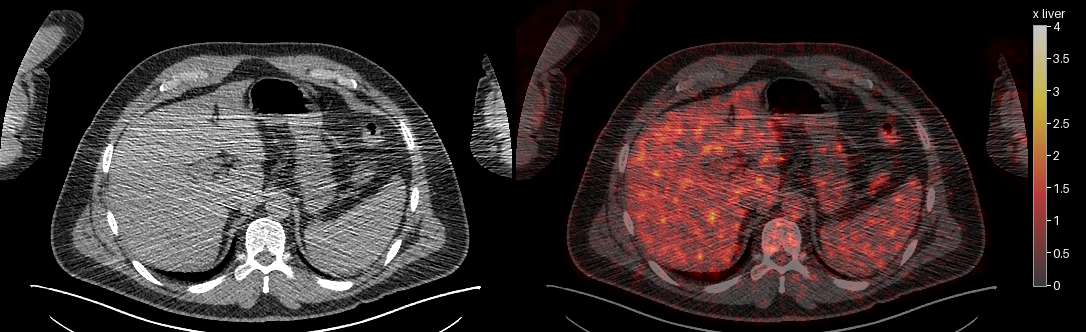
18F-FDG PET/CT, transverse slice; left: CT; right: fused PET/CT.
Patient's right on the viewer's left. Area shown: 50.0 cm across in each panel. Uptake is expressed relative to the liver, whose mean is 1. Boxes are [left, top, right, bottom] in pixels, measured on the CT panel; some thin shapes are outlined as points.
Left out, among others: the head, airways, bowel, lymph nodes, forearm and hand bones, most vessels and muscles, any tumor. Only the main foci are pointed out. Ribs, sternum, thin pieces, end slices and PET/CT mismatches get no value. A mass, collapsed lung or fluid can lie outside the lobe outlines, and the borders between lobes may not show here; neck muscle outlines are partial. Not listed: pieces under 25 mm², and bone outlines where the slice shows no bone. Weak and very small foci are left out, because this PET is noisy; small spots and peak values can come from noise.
Lower chest and upper abdomen.
| Structure | Location | Uptake |
|---|---|---|
| liver | [110, 79, 268, 270] | here 1.0 times the whole liver's mean |
| lower lobe of the left lung | [298, 249, 329, 276] | - |
| lower lobe of the right lung | outline 235,237 229,261 208,279 190,282 158,271 198,272 212,268 226,256 | - |
| spleen | [304, 179, 404, 273] | about 0.8 x liver |
| stomach with its contents | [249, 76, 338, 214] | about 0.3 x liver; within 1 cm of its outline or inside it: up to 2.0 x liver |
| aorta | [265, 197, 291, 219] | about 0.9 x liver |
| IVC | [226, 194, 244, 207] | - |
| portal or splenic vein | [204, 156, 223, 171] | - |
| left paraspinal muscles | [271, 274, 320, 303] | about 0.2 x liver |
| right paraspinal muscles | [212, 274, 260, 303] | about 0.1 x liver |
| vertebrae (parts of two levels) | [235, 218, 291, 279] and [263, 277, 268, 293] | about 0.9 x liver |
| right ribs | [103, 144, 113, 171] and [107, 212, 116, 232] and [132, 261, 159, 283] and [188, 276, 224, 293] | - |
| left ribs | [400, 121, 413, 148] and [411, 187, 417, 208] and [386, 240, 400, 263] and [317, 279, 351, 289] | - |